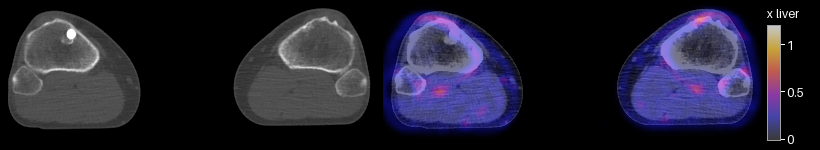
PET/CT with FDG, axial view (bone window); left: CT; right: fused PET/CT.
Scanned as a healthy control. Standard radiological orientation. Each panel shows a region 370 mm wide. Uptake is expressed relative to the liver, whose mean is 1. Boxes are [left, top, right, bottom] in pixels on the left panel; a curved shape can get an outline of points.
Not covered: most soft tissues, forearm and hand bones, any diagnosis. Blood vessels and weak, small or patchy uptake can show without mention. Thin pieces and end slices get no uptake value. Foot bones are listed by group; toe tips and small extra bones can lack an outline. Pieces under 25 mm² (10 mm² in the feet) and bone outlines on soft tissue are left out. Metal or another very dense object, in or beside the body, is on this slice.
Lower legs.
Outlined structures:
Left fibula: [335, 67, 366, 96]; mean uptake 0.2 times the liver's
Right fibula: [12, 65, 42, 95]; mean uptake 0.2 times the liver's
Left tibia: [277, 16, 355, 76]; mean uptake 0.1 times the liver's
Right tibia: [23, 18, 100, 76]; mean uptake 0.1 times the liver's